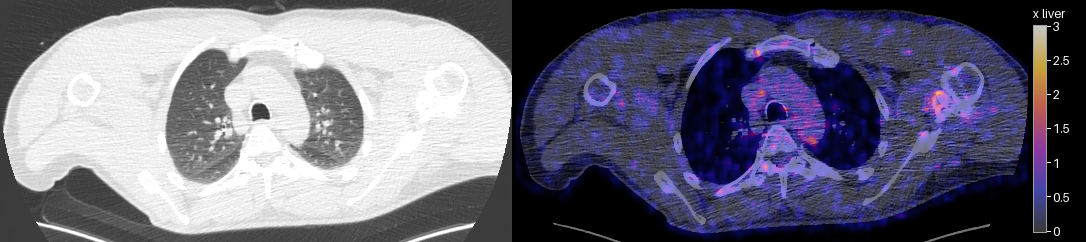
PET/CT with FDG, axial view (lung window); left: CT; right: fused PET/CT.
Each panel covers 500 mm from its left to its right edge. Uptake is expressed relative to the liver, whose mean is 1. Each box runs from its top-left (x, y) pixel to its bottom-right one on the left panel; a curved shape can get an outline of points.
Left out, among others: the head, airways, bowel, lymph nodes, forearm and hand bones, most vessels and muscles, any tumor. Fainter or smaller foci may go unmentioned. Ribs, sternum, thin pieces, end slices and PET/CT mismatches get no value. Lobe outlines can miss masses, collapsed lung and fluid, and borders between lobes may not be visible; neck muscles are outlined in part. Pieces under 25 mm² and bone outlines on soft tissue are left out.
Chest.
Left lower lobe: (290, 143) to (343, 168). The right lower lobe is at outline (239, 148) (232, 167) (218, 179) (212, 182) (187, 179). Left upper lobe, (296, 68) to (363, 163), mean uptake 0.3 times the liver's. The right upper lobe is at (166, 49) to (244, 177), mean uptake 0.3 times the liver's. Aorta, (250, 68) to (307, 140), mean uptake 0.8 times the liver's. Left deep back muscles, (272, 175) to (307, 202), mean uptake 0.4 times the liver's. Right deep back muscles, (232, 175) to (263, 205), mean uptake 0.3 times the liver's. Left humerus, (419, 62) to (467, 116), mean uptake 0.5 times the liver's. Right humerus (67, 73) to (100, 105): mean uptake 0.5 times the liver's. Left scapula, outline (417, 99) (438, 116) (423, 124) (424, 131) (411, 151) (398, 156) (363, 196) (349, 204) (349, 199) (359, 196) (377, 177) (403, 136) (416, 129) (419, 124), mean uptake 0.5 times the liver's. The right scapula is at outline (142, 170) (146, 170) (154, 178) (177, 211) (188, 218) (186, 223) (162, 196) (149, 192) (143, 186) (139, 179), mean uptake 0.4 times the liver's. The sternum is at (240, 34) to (297, 56). Vertebrae (parts of two levels), (246, 126) to (279, 154) and (271, 158) to (297, 179) and (244, 161) to (260, 171) and (251, 164) to (285, 195) and (237, 175) to (248, 185), mean uptake 0.8 times the liver's. The right ribs are at (171, 44) to (203, 86) and (158, 133) to (165, 152) and outline (244, 151) (248, 157) (234, 184) (210, 194) (201, 194) (204, 189) (229, 173) (237, 165) and (167, 173) to (183, 188). Left ribs: (313, 52) to (322, 66) and (360, 92) to (371, 117) and (363, 141) to (370, 155) and outline (284, 149) (321, 172) (322, 179) (300, 174) (293, 163) (283, 156) and (341, 169) to (356, 179).